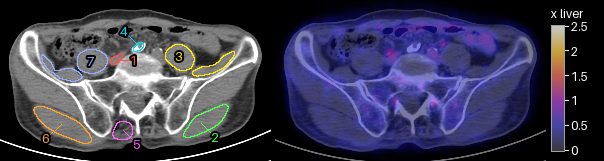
FDG PET/CT, transverse slice; CT on the left, PET fused with CT on the right.
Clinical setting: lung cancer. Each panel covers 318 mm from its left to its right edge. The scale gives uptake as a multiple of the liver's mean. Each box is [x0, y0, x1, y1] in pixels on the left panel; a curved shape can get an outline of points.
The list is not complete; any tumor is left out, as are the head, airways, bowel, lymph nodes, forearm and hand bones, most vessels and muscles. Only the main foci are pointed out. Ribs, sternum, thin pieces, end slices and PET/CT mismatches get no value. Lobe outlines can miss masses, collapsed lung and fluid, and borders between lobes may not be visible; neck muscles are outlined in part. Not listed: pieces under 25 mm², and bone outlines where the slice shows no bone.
Pelvic level.
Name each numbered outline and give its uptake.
1: right iliac vein
2: left gluteus maximus, mean uptake 0.3 times the liver's
3: left psoas and iliacus, mean uptake 0.2 times the liver's
4: right iliac artery
5: right deep back muscles, mean uptake 0.3 times the liver's
6: right gluteus maximus, mean uptake 0.3 times the liver's
7: right iliopsoas, mean uptake 0.3 times the liver's
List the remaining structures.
Left iliac artery: [152, 47, 162, 54]
Left iliac vein: [151, 52, 163, 62]
Left deep back muscles: [142, 120, 163, 137]; mean uptake 0.3 times the liver's
Left gluteus medius: outline 245,65 251,66 250,71 232,94 200,110 194,109 194,104 203,90; mean uptake 0.2 times the liver's
Right gluteus medius: outline 14,61 70,98 76,105 76,112 69,113 33,99 16,77 12,66; mean uptake 0.3 times the liver's
Left ilium: outline 248,38 256,47 255,61 233,69 202,86 192,101 185,124 175,133 169,133 165,126 167,109 181,93 186,81 207,78 219,72 234,58; mean uptake 0.5 times the liver's
Right ilium: outline 28,31 36,33 40,60 51,74 65,83 85,81 90,96 108,114 111,126 106,135 98,136 85,124 76,101 65,89 25,63 19,47 24,33; mean uptake 0.5 times the liver's
Sacrum: outline 118,68 133,75 158,72 166,78 183,77 185,81 180,89 172,93 166,107 159,103 153,107 152,115 145,114 137,121 138,133 135,120 125,113 120,114 120,108 124,103 133,114 139,115 154,97 150,91 120,93 112,101 111,113 91,94 86,83 108,78; mean uptake 0.5 times the liver's
Vertebra: [133, 54, 157, 63]